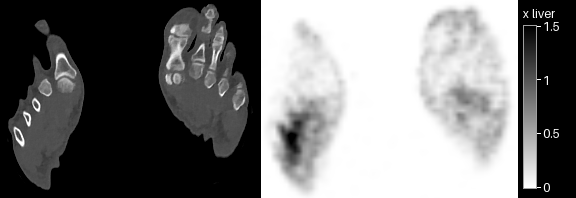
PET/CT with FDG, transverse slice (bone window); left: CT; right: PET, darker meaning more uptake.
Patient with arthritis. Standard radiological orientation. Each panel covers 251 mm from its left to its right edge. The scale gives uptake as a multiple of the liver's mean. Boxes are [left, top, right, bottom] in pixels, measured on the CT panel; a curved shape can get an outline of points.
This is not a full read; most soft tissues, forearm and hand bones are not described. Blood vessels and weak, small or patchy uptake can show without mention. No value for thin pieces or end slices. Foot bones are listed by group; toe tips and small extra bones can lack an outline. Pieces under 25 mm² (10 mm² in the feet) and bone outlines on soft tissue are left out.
Ankle or foot level.
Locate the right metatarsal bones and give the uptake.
At [56, 76, 76, 93] and [39, 78, 52, 97] and [13, 125, 24, 147] and [31, 96, 40, 112] and [24, 110, 30, 126]; mean uptake 0.1 times the liver's.
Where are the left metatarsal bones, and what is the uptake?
At [190, 62, 216, 87] and [166, 70, 185, 84] and [233, 90, 244, 109] and [219, 78, 228, 97]; mean uptake 0.1 times the liver's.
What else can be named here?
Left toe bones: [166, 22, 189, 69] and [209, 27, 224, 69] and [193, 41, 204, 63] and [203, 10, 213, 34] and [237, 82, 241, 89] and [228, 50, 230, 57] and [223, 70, 227, 75]
Right toe bones: [54, 48, 75, 77]; mean uptake 0.1 times the liver's
There is a focus of increased uptake in the right ankle or foot, next to the right metatarsal bones (peak above 1.5 times the liver's mean, the top of the scale), at [19, 112, 49, 165]. A blood vessel, other physiologic uptake, inflammation or a lesion can look like this.